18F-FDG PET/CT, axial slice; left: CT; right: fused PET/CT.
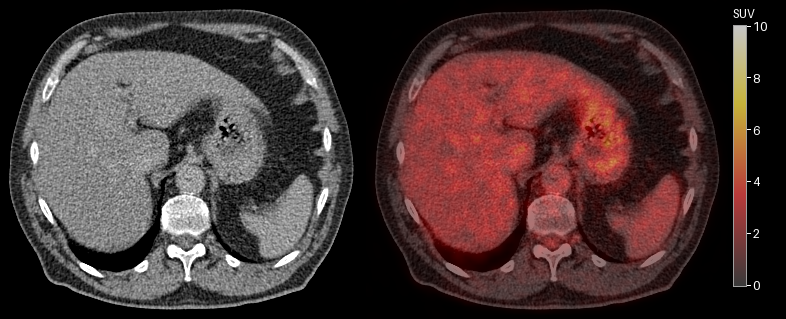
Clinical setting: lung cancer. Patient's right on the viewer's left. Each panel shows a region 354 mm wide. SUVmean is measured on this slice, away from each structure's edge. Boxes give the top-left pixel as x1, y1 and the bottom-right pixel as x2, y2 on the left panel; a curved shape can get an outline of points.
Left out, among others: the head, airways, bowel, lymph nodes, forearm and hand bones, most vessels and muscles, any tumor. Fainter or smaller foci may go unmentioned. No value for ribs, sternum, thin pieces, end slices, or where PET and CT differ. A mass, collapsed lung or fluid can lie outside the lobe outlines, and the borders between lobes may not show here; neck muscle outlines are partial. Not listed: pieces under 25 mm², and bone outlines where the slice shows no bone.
Lower chest and upper abdomen.
Liver, x1=38 y1=51 x2=258 y2=250, SUVmean 2.7. Right lower lobe, outline 157,219 158,230 147,253 131,267 122,270 94,267 78,258 72,250 103,256 127,251 148,233, SUVmean 0.9, well below the liver. Spleen x1=242 y1=174 x2=313 y2=258: SUVmean 2.3, similar to the liver. Stomach, x1=202 y1=99 x2=265 y2=182, SUVmean 3.3; in or next to it: peak SUV 5.3 in this picture. Aorta, x1=175 y1=165 x2=204 y2=193, SUVmean 2.4, similar to the liver. Inferior vena cava x1=135 y1=155 x2=156 y2=171: SUVmean 3.3, above the liver. Portal and splenic vein at x1=128 y1=114 x2=138 y2=127. Left deep back muscles, x1=194 y1=257 x2=265 y2=291, SUVmean 0.8. Right deep back muscles x1=114 y1=257 x2=181 y2=295: SUVmean 0.9. Vertebrae (parts of two levels) x1=162 y1=195 x2=207 y2=227 and x1=195 y1=243 x2=204 y2=251 and x1=168 y1=245 x2=176 y2=251 and outline 175,248 185,252 198,248 204,252 201,256 195,256 191,260 188,281 185,279 185,265 182,260 178,256 173,258 169,256 168,252: SUVmean 1.9. The right ribs are at x1=43 y1=78 x2=56 y2=98 and x1=31 y1=142 x2=37 y2=162 and x1=38 y1=197 x2=51 y2=221 and x1=134 y1=260 x2=147 y2=271 and x1=78 y1=262 x2=101 y2=276. The left ribs are at x1=308 y1=80 x2=315 y2=84 and x1=323 y1=128 x2=330 y2=148 and x1=319 y1=188 x2=327 y2=211 and x1=276 y1=251 x2=298 y2=265 and x1=226 y1=256 x2=239 y2=265.